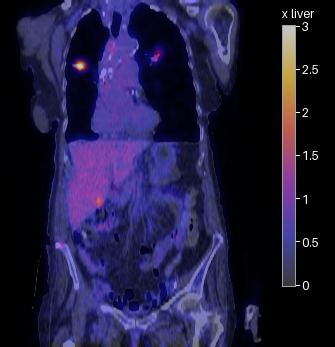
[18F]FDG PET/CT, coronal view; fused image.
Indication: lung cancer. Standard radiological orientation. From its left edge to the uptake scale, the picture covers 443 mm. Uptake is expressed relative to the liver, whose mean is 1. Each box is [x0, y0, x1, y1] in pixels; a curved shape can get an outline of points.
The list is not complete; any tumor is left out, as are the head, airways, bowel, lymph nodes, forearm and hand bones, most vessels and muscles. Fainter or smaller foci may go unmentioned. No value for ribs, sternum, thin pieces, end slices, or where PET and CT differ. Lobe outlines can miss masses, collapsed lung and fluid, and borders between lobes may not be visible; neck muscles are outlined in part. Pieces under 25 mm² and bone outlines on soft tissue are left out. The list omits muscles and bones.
The plane lies in the front part of the trunk.
The urinary bladder is at [129, 313, 144, 315]. Liver [67, 141, 149, 227]: mean uptake on this slice 1.0 times the whole liver's mean. Left lower lobe, [155, 75, 199, 140], mean uptake 0.1 times the liver's. Right lower lobe: [77, 131, 96, 137]. Right middle lobe [65, 94, 96, 140]: mean uptake 0.1 times the liver's. Left upper lobe, [130, 3, 190, 108], mean uptake 0.1 times the liver's. Right upper lobe [65, 13, 107, 96]: mean uptake 0.1 times the liver's. Pancreas at [115, 181, 135, 205] and [150, 169, 154, 177]. Stomach, [151, 144, 179, 183], mean uptake 0.5 times the liver's. Right thyroid lobe at [108, 3, 113, 8]. Myocardium at outline 138,106 152,106 159,113 159,124 151,133 130,133 128,128 125,127 124,116 131,127 138,128 139,131 152,127 155,116 152,112 149,112 148,108 138,108. Right atrium, [91, 97, 121, 133], mean uptake 0.7 times the liver's. The left ventricle is at [124, 106, 154, 130], mean uptake 0.7 times the liver's. Right ventricle: [115, 119, 124, 133]. The aorta is at [98, 75, 131, 108] and [111, 38, 136, 65], mean uptake 0.7 times the liver's. Left iliac or femoral artery: [172, 278, 176, 287]. The right external iliac or femoral artery is at [93, 288, 96, 293]. Left external iliac or femoral vein: [170, 288, 174, 293]. Right external iliac or femoral vein at [96, 291, 102, 302]. Pulmonary artery, [115, 59, 137, 87], mean uptake 0.8 times the liver's.
A focus of increased uptake lies in the right lung field, in or next to the right upper lobe, at [75, 59, 85, 71]; peak over 3 x liver, where the scale ends. There is a focus of increased uptake in the left lung field, in or next to the left upper lobe (peak uptake 1.5 times the liver's mean), at [157, 50, 159, 55].